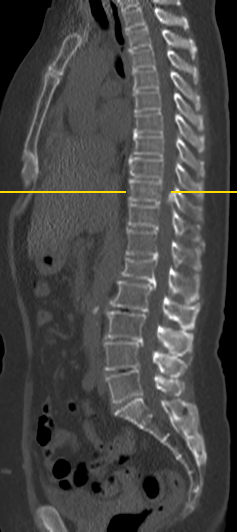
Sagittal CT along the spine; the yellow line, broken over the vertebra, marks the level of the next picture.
Level: T10.
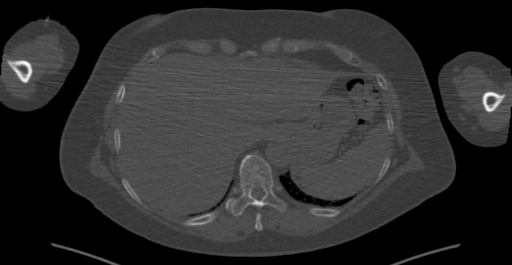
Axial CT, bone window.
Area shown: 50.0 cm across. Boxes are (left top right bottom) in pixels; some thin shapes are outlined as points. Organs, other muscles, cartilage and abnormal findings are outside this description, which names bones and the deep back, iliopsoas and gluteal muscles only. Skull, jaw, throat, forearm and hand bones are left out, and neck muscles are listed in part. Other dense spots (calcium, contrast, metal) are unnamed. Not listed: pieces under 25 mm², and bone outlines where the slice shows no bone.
Part of T9: (255 213 262 229). T10 vertebra: (232 155 285 215). Left 6th rib at (346 53 356 65). Left 7th rib at (377 73 387 88). Left 8th rib at (388 115 393 129). Left 9th rib: (377 158 390 180). The left 10th rib is at (311 209 340 215). The right 7th rib is at (117 86 123 102). Right 8th rib at (114 129 119 151). The right 9th rib is at (121 178 140 203). The right 10th rib is at (183 213 216 225) and (225 199 234 209). The left humerus is at (482 91 504 112). Right humerus at (7 59 32 82). Left deep back muscles: (263 209 316 232). Right deep back muscles at (206 210 253 237).